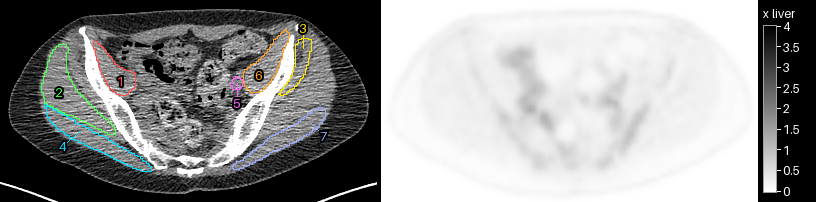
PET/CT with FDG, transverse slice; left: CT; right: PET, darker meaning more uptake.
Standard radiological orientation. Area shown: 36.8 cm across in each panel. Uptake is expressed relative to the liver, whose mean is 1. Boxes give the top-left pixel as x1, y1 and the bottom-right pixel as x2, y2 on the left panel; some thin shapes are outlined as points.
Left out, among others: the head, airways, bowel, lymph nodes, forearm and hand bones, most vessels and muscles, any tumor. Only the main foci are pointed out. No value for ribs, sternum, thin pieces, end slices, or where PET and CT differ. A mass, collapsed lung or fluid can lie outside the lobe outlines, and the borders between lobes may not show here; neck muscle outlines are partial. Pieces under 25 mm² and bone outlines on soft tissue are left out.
Pelvic level.
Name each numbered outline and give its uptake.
1: right iliopsoas muscle, about 0.3 x liver
2: right gluteus medius, about 0.2 x liver
3: left gluteus minimus, about 0.2 x liver
4: right gluteus maximus, about 0.2 x liver
5: left iliac vein
6: left iliopsoas muscle, about 0.3 x liver
7: left gluteus maximus, about 0.2 x liver
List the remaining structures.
Left iliac artery: x1=236 y1=69 x2=243 y2=77
Right iliac artery: x1=136 y1=70 x2=142 y2=75
Right iliac vein: x1=138 y1=75 x2=148 y2=85
Left gluteus medius: outline 313,39 325,50 331,76 329,94 323,102 310,106 296,117 267,128 273,112 309,72; about 0.2 x liver
Right gluteus minimus: outline 73,39 80,43 83,71 103,108 81,91 73,77 69,63; about 0.2 x liver
Left iliac bone: outline 292,35 294,63 291,74 272,96 254,139 240,154 235,154 232,140 236,119 250,99 272,82; about 0.6 x liver
Right iliac bone: outline 81,27 85,29 103,82 128,104 146,141 145,152 138,151 116,128 106,104 93,89 86,72 86,46 84,36 79,32; about 0.5 x liver
Sacrum: x1=175 y1=155 x2=203 y2=175 and x1=209 y1=136 x2=235 y2=166 and x1=146 y1=143 x2=169 y2=168; about 0.5 x liver